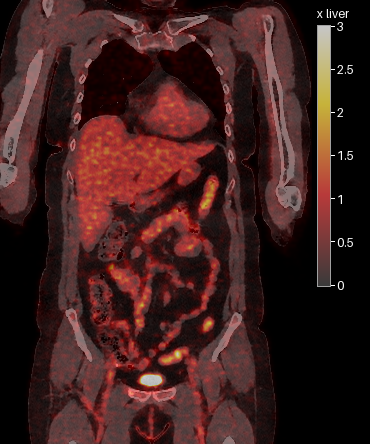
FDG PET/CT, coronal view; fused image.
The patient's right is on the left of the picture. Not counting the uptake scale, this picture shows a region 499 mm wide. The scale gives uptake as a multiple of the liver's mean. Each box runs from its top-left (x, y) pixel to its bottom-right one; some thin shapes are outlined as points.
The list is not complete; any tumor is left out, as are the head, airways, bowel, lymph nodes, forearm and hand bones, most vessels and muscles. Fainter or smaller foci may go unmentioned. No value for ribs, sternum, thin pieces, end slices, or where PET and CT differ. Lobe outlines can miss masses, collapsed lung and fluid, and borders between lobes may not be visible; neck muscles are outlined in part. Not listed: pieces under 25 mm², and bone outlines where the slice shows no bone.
The plane lies in the front part of the trunk.
[{"structure": "urinary bladder", "location": "(138, 371) to (165, 385)", "uptake": "peak over 3 x liver, where the scale ends"}, {"structure": "liver", "location": "(75, 115) to (209, 250)", "uptake": "mean uptake on this slice 1.0 times the whole liver's mean"}, {"structure": "right middle lobe", "location": "(79, 81) to (132, 125)", "uptake": "mean uptake 0.2 times the liver's"}, {"structure": "left upper lobe", "location": "outline (189, 43) (199, 44) (207, 51) (211, 62) (218, 71) (221, 88) (223, 89) (225, 108) (223, 115) (224, 137) (216, 128) (215, 124) (218, 119) (205, 100) (183, 80) (168, 72) (161, 65) (158, 55) (161, 50) (176, 51) (182, 45)", "uptake": "mean uptake 0.2 times the liver's"}, {"structure": "right upper lobe", "location": "(84, 39) to (151, 85)", "uptake": "mean uptake 0.2 times the liver's"}, {"structure": "stomach", "location": "(179, 160) to (201, 183) and (140, 193) to (162, 208)", "uptake": "mean uptake 0.8 times the liver's"}, {"structure": "myocardium", "location": "(180, 100) to (209, 132)", "uptake": "mean uptake 0.8 times the liver's"}, {"structure": "left ventricle", "location": "(191, 110) to (203, 124)"}, {"structure": "right ventricle", "location": "(144, 81) to (191, 138)", "uptake": "mean uptake 0.8 times the liver's"}, {"structure": "left external iliac artery", "location": "(191, 356) to (195, 360)"}, {"structure": "right external iliac or femoral artery", "location": "(107, 358) to (111, 365)"}, {"structure": "left external iliac or femoral vein", "location": "(188, 360) to (194, 389)"}, {"structure": "right external iliac or femoral vein", "location": "(107, 365) to (114, 389)"}, {"structure": "left gluteus medius", "location": "(230, 331) to (250, 372)", "uptake": "mean uptake 0.3 times the liver's"}, {"structure": "right gluteus medius", "location": "(51, 334) to (64, 373)", "uptake": "mean uptake 0.3 times the liver's"}, {"structure": "left gluteus minimus", "location": "(222, 335) to (238, 375)", "uptake": "mean uptake 0.3 times the liver's"}, {"structure": "right gluteus minimus", "location": "(66, 326) to (79, 362)", "uptake": "mean uptake 0.2 times the liver's"}, {"structure": "left iliopsoas", "location": "(191, 329) to (222, 405) and (224, 325) to (226, 337)", "uptake": "mean uptake 0.4 times the liver's"}, {"structure": "right iliopsoas", "location": "(82, 335) to (107, 404)", "uptake": "mean uptake 0.3 times the liver's"}, {"structure": "left ilium", "location": "outline (233, 313) (238, 313) (241, 316) (240, 322) (231, 331) (228, 342) (219, 351) (215, 360) (212, 360) (214, 350) (225, 337)", "uptake": "mean uptake 0.4 times the liver's"}, {"structure": "left pubic bone", "location": "(153, 388) to (175, 402)", "uptake": "mean uptake 0.7 times the liver's"}, {"structure": "right ilium", "location": "outline (68, 309) (75, 311) (76, 323) (81, 331) (85, 347) (90, 354) (90, 360) (86, 357) (84, 351) (80, 349) (80, 346) (77, 345) (74, 330) (68, 316) (65, 315) (65, 310)", "uptake": "mean uptake 0.4 times the liver's"}, {"structure": "right pubic bone near the pubic tubercle", "location": "(129, 388) to (150, 402)", "uptake": "mean uptake 0.8 times the liver's"}, {"structure": "left clavicle", "location": "(168, 14) to (207, 35)", "uptake": "mean uptake 0.3 times the liver's"}, {"structure": "right clavicle", "location": "(113, 13) to (142, 32)"}, {"structure": "left femur", "location": "(222, 434) to (235, 443)"}, {"structure": "right femur", "location": "(67, 439) to (76, 443)"}, {"structure": "left humerus", "location": "outline (263, 14) (270, 14) (273, 19) (271, 48) (277, 77) (281, 83) (284, 122) (294, 159) (293, 172) (286, 183) (287, 194) (281, 200) (276, 193) (276, 186) (281, 177) (282, 163) (280, 149) (278, 148) (278, 136) (271, 103) (268, 73) (266, 72)", "uptake": "mean uptake 0.3 times the liver's"}, {"structure": "right humerus", "location": "outline (42, 38) (43, 50) (36, 82) (29, 96) (22, 123) (18, 130) (17, 140) (15, 141) (12, 163) (15, 165) (17, 173) (13, 177) (6, 174) (4, 170) (4, 163) (7, 162) (4, 155) (4, 135) (23, 94) (30, 59) and (41, 0) to (53, 27)", "uptake": "mean uptake 0.2 times the liver's"}, {"structure": "sternum", "location": "(136, 31) to (172, 49)"}, {"structure": "right ribs", "location": "(100, 40) to (107, 47) and (85, 59) to (91, 67) and (79, 75) to (84, 83) and (77, 93) to (82, 102) and (74, 114) to (79, 124) and (70, 140) to (74, 150) and (66, 170) to (72, 183)"}, {"structure": "left ribs", "location": "(188, 34) to (195, 40) and (206, 49) to (212, 55) and (216, 68) to (222, 74) and (222, 84) to (228, 94) and (226, 103) to (229, 113) and (224, 125) to (229, 135) and (228, 150) to (232, 162) and (226, 179) to (234, 192)"}]
Further areas of uptake in the abdomen or pelvis: (175, 351) to (179, 357) and (207, 321) to (210, 324); highest among them: peak over 3 x liver, where the scale ends.